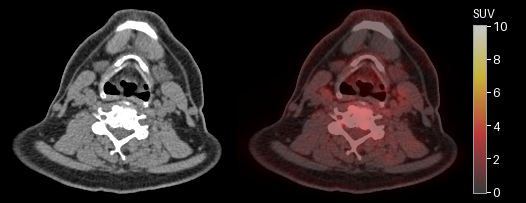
18F-FDG PET/CT, axial view; CT on the left, PET fused with CT on the right.
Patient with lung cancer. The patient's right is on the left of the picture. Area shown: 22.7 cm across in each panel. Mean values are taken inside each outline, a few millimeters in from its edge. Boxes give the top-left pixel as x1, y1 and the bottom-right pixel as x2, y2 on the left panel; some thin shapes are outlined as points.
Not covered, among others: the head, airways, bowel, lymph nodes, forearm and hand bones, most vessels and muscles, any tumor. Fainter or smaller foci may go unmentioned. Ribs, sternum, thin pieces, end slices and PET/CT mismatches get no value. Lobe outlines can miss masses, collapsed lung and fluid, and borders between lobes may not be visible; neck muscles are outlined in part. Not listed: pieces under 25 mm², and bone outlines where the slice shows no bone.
Level of the middle cervical spine.
Anatomy and uptake:
Left deep back muscles (part): x1=129 y1=148 x2=142 y2=159
Cervical vertebra: outline 114,106 130,109 138,117 145,115 137,120 137,124 146,126 146,136 140,139 132,136 124,142 119,148 123,159 117,151 111,153 115,145 108,134 92,130 97,121 103,123 107,117 101,114 98,119 95,116 98,108 110,112; SUVmean 2.0